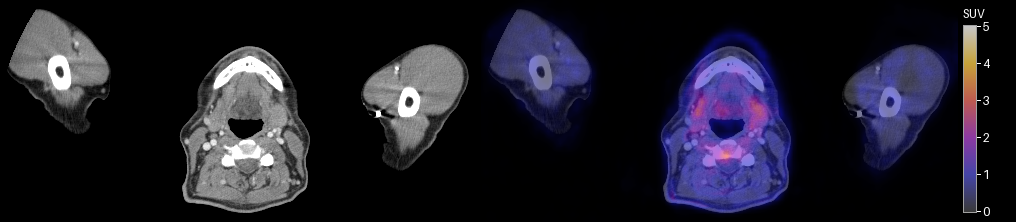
[18F]FDG PET/CT, axial slice; CT on the left, PET fused with CT on the right.
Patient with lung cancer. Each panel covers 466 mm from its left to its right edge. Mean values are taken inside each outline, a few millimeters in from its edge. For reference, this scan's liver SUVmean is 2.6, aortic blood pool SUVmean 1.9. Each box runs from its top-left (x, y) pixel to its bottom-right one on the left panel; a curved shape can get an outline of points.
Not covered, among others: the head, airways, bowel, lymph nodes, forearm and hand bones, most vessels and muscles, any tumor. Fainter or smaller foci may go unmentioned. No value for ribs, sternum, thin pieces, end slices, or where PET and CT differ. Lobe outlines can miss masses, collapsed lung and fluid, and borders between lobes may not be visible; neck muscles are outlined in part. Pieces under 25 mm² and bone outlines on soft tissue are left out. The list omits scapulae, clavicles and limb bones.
Level of the middle cervical spine.
The cervical vertebrae (parts of two levels) are at (240, 141) to (253, 144) and (226, 145) to (259, 158) and (222, 154) to (233, 164) and (262, 154) to (271, 160) and (262, 159) to (273, 164).